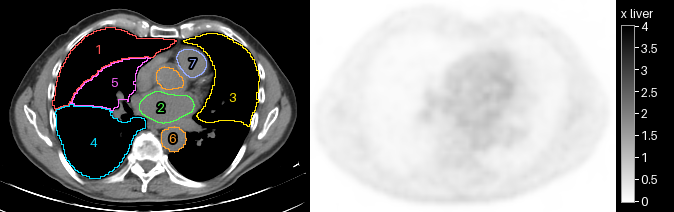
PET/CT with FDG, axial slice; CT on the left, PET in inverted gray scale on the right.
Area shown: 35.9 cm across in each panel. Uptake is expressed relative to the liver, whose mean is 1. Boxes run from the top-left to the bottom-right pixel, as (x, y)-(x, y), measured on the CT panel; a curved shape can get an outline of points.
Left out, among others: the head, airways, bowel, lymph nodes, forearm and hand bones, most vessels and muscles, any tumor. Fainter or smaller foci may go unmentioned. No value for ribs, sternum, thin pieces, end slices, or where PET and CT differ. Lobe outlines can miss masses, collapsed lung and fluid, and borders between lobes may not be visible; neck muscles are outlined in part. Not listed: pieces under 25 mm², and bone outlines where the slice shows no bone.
Thoracic level.
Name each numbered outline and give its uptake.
1: right upper lobe, mean uptake 0.1 times the liver's
2: left atrium, mean uptake 0.8 times the liver's
3: left upper lobe, mean uptake 0.2 times the liver's
4: right lower lobe, mean uptake 0.2 times the liver's
5: right middle lobe, mean uptake 0.2 times the liver's
6: aorta, mean uptake 0.8 times the liver's
7: right ventricle, mean uptake 0.8 times the liver's
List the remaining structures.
Left lower lobe: (169, 116)-(249, 180); mean uptake 0.3 times the liver's
Right atrium: (135, 59)-(157, 90); mean uptake 0.7 times the liver's
Left deep back muscles: (149, 177)-(183, 194); mean uptake 0.4 times the liver's
Right deep back muscles: (112, 177)-(140, 192); mean uptake 0.4 times the liver's
Left scapula: (258, 108)-(277, 138)
Right scapula: (24, 106)-(51, 145)
Sternum: (148, 26)-(179, 37)
Vertebrae (parts of three levels): (132, 135)-(161, 160) and (132, 164)-(142, 170) and (151, 164)-(162, 171) and (132, 169)-(162, 183) and (142, 184)-(146, 191)
Right ribs: (67, 33)-(86, 50) and (52, 63)-(59, 76) and (48, 85)-(53, 100) and (50, 111)-(55, 130) and (60, 154)-(82, 183) and outline (131, 154) (135, 159) (135, 163) (133, 163) (118, 180) (104, 182) (106, 179) (119, 172) (128, 163) (128, 156)
Left ribs: (229, 34)-(246, 46) and (258, 65)-(264, 79) and (258, 89)-(263, 103) and (250, 114)-(257, 130) and (226, 147)-(244, 174) and outline (164, 156) (171, 168) (179, 175) (199, 184) (192, 187) (173, 181) (161, 162)